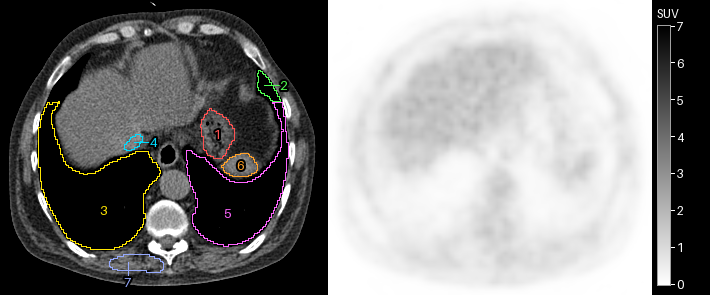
PET/CT with FDG, axial view; CT on the left, PET in inverted gray scale on the right.
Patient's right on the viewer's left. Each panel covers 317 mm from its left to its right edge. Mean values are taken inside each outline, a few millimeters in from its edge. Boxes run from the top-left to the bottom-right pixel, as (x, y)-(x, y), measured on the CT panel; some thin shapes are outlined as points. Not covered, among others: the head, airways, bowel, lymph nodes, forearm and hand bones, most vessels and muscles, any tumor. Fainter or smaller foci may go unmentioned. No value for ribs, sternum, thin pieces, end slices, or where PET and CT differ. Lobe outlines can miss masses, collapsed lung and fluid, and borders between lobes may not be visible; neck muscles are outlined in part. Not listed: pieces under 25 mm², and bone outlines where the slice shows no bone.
Lower chest and upper abdomen.
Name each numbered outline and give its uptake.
1: stomach, SUVmean 0.5
2: left upper lobe
3: right lower lobe, SUVmean 0.3
4: inferior vena cava
5: left lower lobe, SUVmean 0.3
6: spleen
7: right deep back muscles, SUVmean 0.8
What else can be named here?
Liver: (55, 42)-(203, 167); SUVmean 1.6
Right middle lobe: outline (84, 56) (85, 61) (75, 76) (74, 84) (65, 91) (60, 100) (51, 103) (47, 101) (56, 82)
Aorta: (160, 170)-(189, 198); SUVmean 1.3
Left deep back muscles: (175, 253)-(228, 272); SUVmean 0.9
Vertebrae (parts of two levels): (150, 201)-(182, 212) and (153, 230)-(180, 235) and (173, 239)-(186, 247) and (149, 241)-(160, 246) and (149, 245)-(186, 264)
Right ribs: (49, 57)-(68, 84) and (33, 113)-(39, 130) and (32, 151)-(37, 169) and (38, 191)-(49, 218) and (66, 241)-(92, 255)
Left ribs: (249, 50)-(263, 67) and (283, 97)-(289, 116) and (289, 142)-(294, 163) and (278, 184)-(289, 213) and (241, 233)-(265, 252)